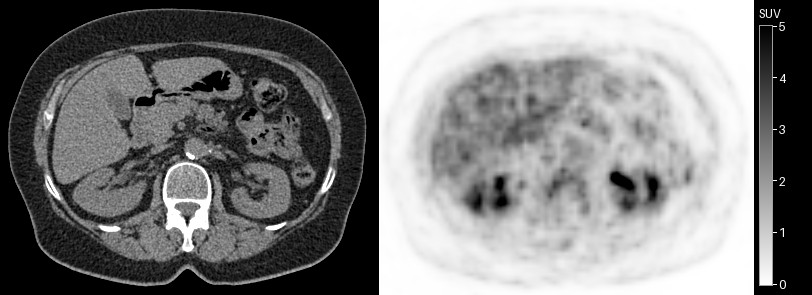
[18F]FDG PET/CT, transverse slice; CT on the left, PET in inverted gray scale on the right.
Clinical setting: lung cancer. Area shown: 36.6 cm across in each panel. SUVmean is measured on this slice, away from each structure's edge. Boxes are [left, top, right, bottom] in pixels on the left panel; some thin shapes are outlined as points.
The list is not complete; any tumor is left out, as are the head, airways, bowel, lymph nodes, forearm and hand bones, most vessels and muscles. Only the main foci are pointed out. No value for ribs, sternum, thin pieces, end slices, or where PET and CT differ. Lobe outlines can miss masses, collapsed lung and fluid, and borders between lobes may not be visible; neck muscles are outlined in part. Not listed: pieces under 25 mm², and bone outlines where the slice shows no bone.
Abdomen.
The gallbladder is at [107, 90, 129, 118], SUVmean 2.5. The left kidney is at [230, 162, 289, 217], SUVmean 3.0. Right kidney, [73, 167, 145, 217], SUVmean 3.2. The liver is at [52, 54, 151, 183] and [152, 56, 226, 87], SUVmean 2.4. The pancreas is at [147, 99, 226, 143], SUVmean 2.7. Stomach [146, 68, 242, 101]: SUVmean 1.8. Aorta, [184, 138, 206, 157], SUVmean 2.2. Inferior vena cava: [152, 144, 166, 152]. The left deep back muscles are at [196, 221, 262, 260], SUVmean 0.9. The right deep back muscles are at [110, 222, 179, 258], SUVmean 0.9. The left psoas is at [215, 178, 220, 204]. Right psoas at [152, 182, 160, 207]. The vertebrae (parts of two levels) are at [163, 162, 209, 229] and [173, 216, 200, 251], SUVmean 2.5. Right ribs at [44, 111, 52, 123] and [44, 175, 58, 198] and [99, 225, 119, 230]. The left ribs are at [323, 167, 334, 190] and [267, 222, 285, 229].
On PET there is increased uptake at [231, 171, 255, 191], [245, 199, 251, 207] and [268, 177, 278, 199], in or next to the left kidney (highest among them: peak above SUV 5, the top of the scale). On PET there is increased uptake at [93, 193, 102, 208] and [115, 177, 128, 207], in or next to the right kidney (brightest of these: peak above SUV 5, the top of the scale).